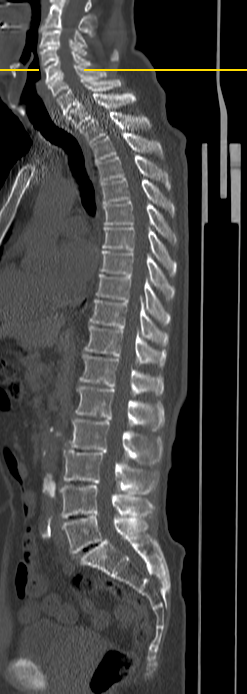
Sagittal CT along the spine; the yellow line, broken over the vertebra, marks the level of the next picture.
The line runs through the body of C5.
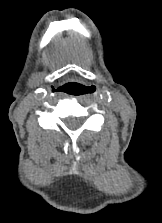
CT, axial slice, soft-tissue window.
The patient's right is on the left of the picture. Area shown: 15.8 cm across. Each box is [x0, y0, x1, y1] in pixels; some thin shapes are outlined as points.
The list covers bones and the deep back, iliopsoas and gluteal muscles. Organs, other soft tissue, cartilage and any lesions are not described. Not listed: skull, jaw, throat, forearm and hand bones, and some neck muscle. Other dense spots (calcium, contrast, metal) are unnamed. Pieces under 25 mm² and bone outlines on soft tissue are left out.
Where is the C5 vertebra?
At [44, 99, 86, 116] and [36, 111, 58, 130] and [70, 123, 100, 146] and [91, 105, 101, 112] and [64, 143, 67, 152].
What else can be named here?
Part of C6: [85, 114, 103, 126] and [44, 114, 74, 139]